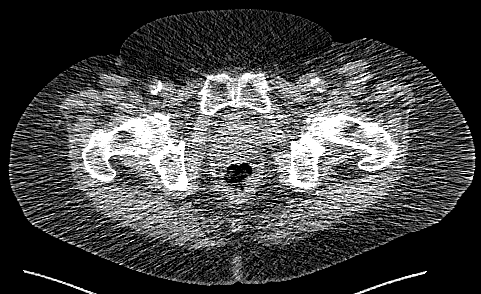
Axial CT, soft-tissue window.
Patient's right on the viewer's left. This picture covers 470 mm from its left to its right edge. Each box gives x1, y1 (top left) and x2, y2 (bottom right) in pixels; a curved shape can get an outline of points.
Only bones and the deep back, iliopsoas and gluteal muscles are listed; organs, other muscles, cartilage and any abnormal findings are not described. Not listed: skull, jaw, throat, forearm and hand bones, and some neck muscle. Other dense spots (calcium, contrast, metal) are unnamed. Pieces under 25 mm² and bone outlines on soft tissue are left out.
The slice passes through the pelvis.
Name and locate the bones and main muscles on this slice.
Labeled structures:
Left ischium: x1=289 y1=135 x2=324 y2=187
Left pubic bone: x1=237 y1=73 x2=271 y2=112
Right acetabulum and ischium: x1=149 y1=138 x2=188 y2=191
Right pubic bone: x1=197 y1=74 x2=233 y2=114
Right acetabulum: x1=159 y1=113 x2=170 y2=121
Left femur: x1=308 y1=113 x2=398 y2=171
Right femur: x1=81 y1=114 x2=168 y2=181
Left gluteus maximus: x1=260 y1=176 x2=391 y2=243
Right gluteus maximus: x1=84 y1=184 x2=214 y2=248
Left iliopsoas: x1=331 y1=88 x2=362 y2=112
Right iliopsoas: x1=117 y1=91 x2=142 y2=114